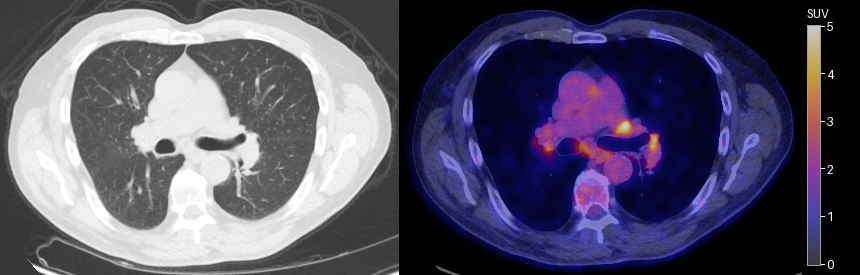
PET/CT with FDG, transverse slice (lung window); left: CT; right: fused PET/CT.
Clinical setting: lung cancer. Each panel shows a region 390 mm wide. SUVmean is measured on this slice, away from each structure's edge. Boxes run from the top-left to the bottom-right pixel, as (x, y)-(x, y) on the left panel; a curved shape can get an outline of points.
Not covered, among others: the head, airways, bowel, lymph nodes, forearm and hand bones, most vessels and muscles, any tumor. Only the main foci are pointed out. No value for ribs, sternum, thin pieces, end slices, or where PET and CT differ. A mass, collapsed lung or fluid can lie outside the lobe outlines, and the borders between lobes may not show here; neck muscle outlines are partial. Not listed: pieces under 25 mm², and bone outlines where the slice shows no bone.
The slice passes through the chest.
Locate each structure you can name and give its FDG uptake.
| Structure | Location | Uptake |
|---|---|---|
| left lower lobe | (214, 139)-(315, 221) | SUVmean 0.5 |
| right lower lobe | (89, 153)-(184, 229) | SUVmean 0.6 |
| left upper lobe | (186, 39)-(318, 149) | SUVmean 0.4 |
| right upper lobe | (69, 40)-(184, 173) | SUVmean 0.4 |
| aorta | (157, 71)-(191, 107) and (200, 154)-(228, 183) | SUVmean 2.0 |
| pulmonary artery | (147, 78)-(226, 136) and (245, 142)-(256, 161) | SUVmean 2.0 |
| left deep back muscles | (202, 226)-(237, 244) | SUVmean 0.8 |
| right deep back muscles | (161, 230)-(192, 252) | SUVmean 0.8 |
| left scapula | outline (348, 134) (353, 134) (355, 140) (342, 151) (329, 181) (322, 189) (321, 186) (328, 175) (329, 168) (337, 158) (341, 142) | - |
| right scapula | outline (37, 152) (47, 156) (56, 165) (71, 202) (64, 198) (57, 175) (42, 164) | - |
| sternum | (170, 32)-(202, 42) | - |
| vertebrae (parts of two levels) | (169, 173)-(214, 233) and (194, 231)-(199, 241) | SUVmean 2.0 |
| right ribs | (70, 46)-(92, 71) and (60, 101)-(68, 124) and (66, 142)-(79, 167) and outline (86, 189) (96, 197) (109, 216) (108, 221) (114, 229) (106, 225) (97, 216) (88, 200) | - |
| left ribs | (249, 32)-(279, 45) and (302, 54)-(318, 73) and (319, 93)-(327, 115) and (315, 129)-(325, 155) and outline (308, 177) (311, 177) (311, 182) (304, 197) (293, 211) (284, 216) (289, 209) (288, 203) | - |